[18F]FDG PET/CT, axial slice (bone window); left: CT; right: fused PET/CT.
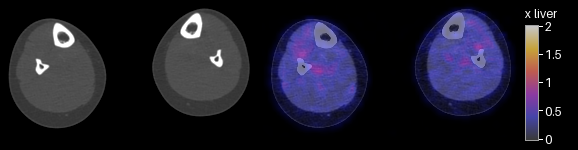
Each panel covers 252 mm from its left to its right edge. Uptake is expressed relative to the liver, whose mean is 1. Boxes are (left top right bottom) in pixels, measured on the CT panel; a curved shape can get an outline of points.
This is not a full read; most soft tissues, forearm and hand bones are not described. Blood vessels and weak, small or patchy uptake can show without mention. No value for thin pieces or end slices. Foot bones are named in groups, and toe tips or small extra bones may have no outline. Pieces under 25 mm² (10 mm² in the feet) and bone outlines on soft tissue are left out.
Lower legs.
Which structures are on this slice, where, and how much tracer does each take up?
On this slice:
Left fibula: (209 49 223 67)
Right fibula: (35 58 48 74)
Left tibia: (180 12 203 39); mean uptake 0.1 times the liver's
Right tibia: (52 22 74 48); mean uptake 0.2 times the liver's